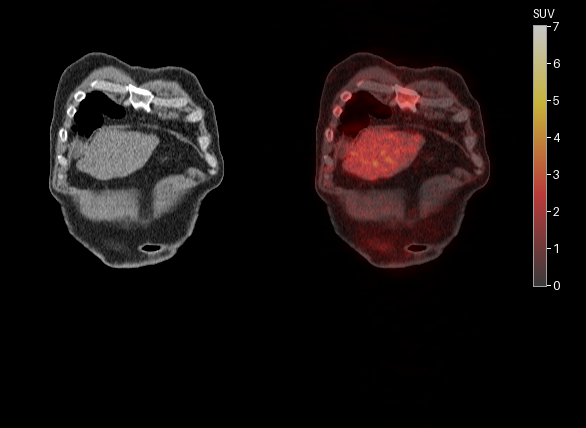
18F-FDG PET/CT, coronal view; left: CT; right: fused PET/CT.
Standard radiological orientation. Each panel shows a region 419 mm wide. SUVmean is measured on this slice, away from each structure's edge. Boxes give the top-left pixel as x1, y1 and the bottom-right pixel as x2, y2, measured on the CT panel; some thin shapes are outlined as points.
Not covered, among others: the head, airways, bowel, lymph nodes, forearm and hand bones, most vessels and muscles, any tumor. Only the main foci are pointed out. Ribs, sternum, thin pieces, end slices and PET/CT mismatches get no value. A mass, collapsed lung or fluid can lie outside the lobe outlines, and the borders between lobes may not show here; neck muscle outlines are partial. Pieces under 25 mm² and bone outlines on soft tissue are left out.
The plane lies in the front part of the trunk.
On this slice:
- Liver: x1=69 y1=128 x2=158 y2=177; SUVmean 2.2
- Right middle lobe: x1=72 y1=96 x2=123 y2=136; SUVmean 0.5
- Right upper lobe: x1=87 y1=92 x2=107 y2=98
- Sternum: x1=129 y1=84 x2=152 y2=110
- Right ribs: x1=92 y1=81 x2=95 y2=87 and x1=74 y1=92 x2=83 y2=100 and x1=66 y1=107 x2=75 y2=115 and x1=59 y1=130 x2=65 y2=140